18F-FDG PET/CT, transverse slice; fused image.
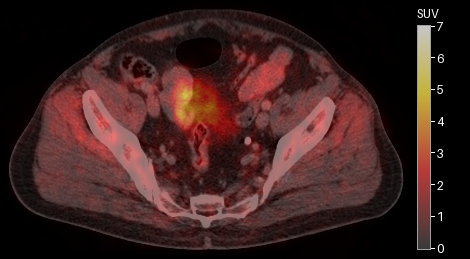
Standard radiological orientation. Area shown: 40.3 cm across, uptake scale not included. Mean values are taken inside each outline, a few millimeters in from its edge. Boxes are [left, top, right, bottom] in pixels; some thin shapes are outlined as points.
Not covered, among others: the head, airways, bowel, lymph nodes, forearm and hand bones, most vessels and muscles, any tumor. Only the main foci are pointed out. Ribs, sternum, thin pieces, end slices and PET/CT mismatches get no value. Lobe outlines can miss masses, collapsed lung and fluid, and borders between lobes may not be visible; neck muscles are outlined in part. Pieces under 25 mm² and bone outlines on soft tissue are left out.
The slice passes through the pelvis.
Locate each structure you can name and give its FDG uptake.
[{"structure": "left iliac artery", "location": "[262, 99, 270, 109]"}, {"structure": "right iliac artery", "location": "[141, 82, 152, 92]"}, {"structure": "left iliac vein", "location": "[256, 110, 269, 128]"}, {"structure": "right iliac vein", "location": "[147, 95, 158, 117]"}, {"structure": "left gluteus maximus", "location": "[250, 181, 372, 226]", "uptake": "SUVmean 0.6"}, {"structure": "right gluteus maximus", "location": "[39, 173, 164, 225]", "uptake": "SUVmean 0.7"}, {"structure": "left gluteus medius", "location": "[288, 109, 374, 185]", "uptake": "SUVmean 0.9"}, {"structure": "right gluteus medius", "location": "[39, 99, 126, 183]", "uptake": "SUVmean 0.9"}, {"structure": "left gluteus minimus", "location": "outline 347,99 354,101 357,109 350,116 340,140 323,154 305,158 305,153 330,131 339,105", "uptake": "SUVmean 1.5"}, {"structure": "right gluteus minimus", "location": "outline 68,90 78,96 84,121 112,153 112,160 99,157 77,140 64,111 64,96", "uptake": "SUVmean 2.0"}, {"structure": "left iliopsoas", "location": "[268, 76, 335, 131]", "uptake": "SUVmean 0.9"}, {"structure": "right iliopsoas", "location": "[84, 72, 143, 129]", "uptake": "SUVmean 1.2"}, {"structure": "left ilium", "location": "outline 325,98 334,103 328,130 316,145 271,183 265,197 263,189 272,173 278,141", "uptake": "SUVmean 1.4"}, {"structure": "right ilium", "location": "outline 86,91 95,92 110,116 138,141 150,177 150,199 143,196 125,167 91,131 83,111", "uptake": "SUVmean 1.5"}, {"structure": "sacrum", "location": "outline 149,164 156,186 182,209 191,206 191,198 202,195 222,198 225,207 236,206 256,195 256,206 244,217 226,216 211,220 208,226 203,226 193,217 169,216 154,202", "uptake": "SUVmean 0.9"}]
There is increased uptake at [181, 90, 193, 99], [182, 102, 191, 109] and [178, 111, 182, 117] (highest among them: peak SUV 5.1 in this picture).